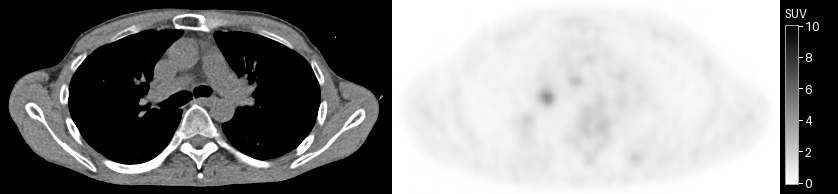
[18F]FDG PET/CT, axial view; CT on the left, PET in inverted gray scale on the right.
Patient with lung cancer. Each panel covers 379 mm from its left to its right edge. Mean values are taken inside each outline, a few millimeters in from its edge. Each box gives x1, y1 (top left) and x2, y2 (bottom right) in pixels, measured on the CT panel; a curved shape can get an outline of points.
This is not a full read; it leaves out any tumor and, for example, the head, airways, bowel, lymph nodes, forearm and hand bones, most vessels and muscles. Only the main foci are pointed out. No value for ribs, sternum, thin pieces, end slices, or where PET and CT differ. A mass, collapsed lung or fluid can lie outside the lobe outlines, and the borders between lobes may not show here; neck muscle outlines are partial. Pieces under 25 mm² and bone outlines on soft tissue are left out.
Chest.
| Structure | Location | Uptake |
|---|---|---|
| left lower lobe | x1=222 y1=114 x2=303 y2=158 | SUVmean about 0.7 |
| right lower lobe | outline 177,109 181,116 175,130 156,156 138,164 122,164 103,154 130,138 152,131 | SUVmean about 0.7 |
| left upper lobe | x1=214 y1=32 x2=320 y2=137 | SUVmean about 0.5 |
| right upper lobe | x1=68 y1=31 x2=181 y2=153 | SUVmean about 0.5 |
| aorta | x1=168 y1=40 x2=196 y2=68 and x1=210 y1=98 x2=233 y2=122 | SUVmean about 1.1 |
| pulmonary artery | x1=202 y1=49 x2=246 y2=102 | SUVmean about 1.1 |
| left deep back muscles | x1=205 y1=154 x2=238 y2=179 | SUVmean about 0.6 |
| right deep back muscles | x1=162 y1=155 x2=193 y2=179 | SUVmean about 0.6 |
| left scapula | outline 358,110 364,112 364,117 358,124 340,133 318,154 291,166 302,155 321,149 | - |
| right scapula | outline 29,103 40,108 48,127 56,137 87,159 94,169 68,152 41,121 28,113 26,105 | - |
| sternum | x1=174 y1=14 x2=207 y2=30 | - |
| vertebra | x1=180 y1=106 x2=214 y2=138 and x1=180 y1=145 x2=217 y2=167 | SUVmean about 1.8 |
| right ribs | x1=114 y1=29 x2=129 y2=40 and x1=71 y1=55 x2=84 y2=70 and x1=60 y1=86 x2=67 y2=103 and x1=67 y1=120 x2=81 y2=143 and outline 177,132 181,137 180,143 154,168 128,173 114,170 105,162 143,165 161,154 | - |
| left ribs | x1=265 y1=34 x2=290 y2=47 and x1=311 y1=63 x2=323 y2=83 and x1=317 y1=101 x2=326 y2=123 and x1=215 y1=133 x2=266 y2=165 and x1=297 y1=137 x2=312 y2=154 | - |
There is a focus of increased uptake in the chest, right of the midline, next to the right upper lobe (peak SUV 4.4 in this picture), at x1=148 y1=89 x2=161 y2=104.